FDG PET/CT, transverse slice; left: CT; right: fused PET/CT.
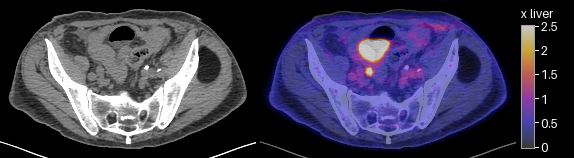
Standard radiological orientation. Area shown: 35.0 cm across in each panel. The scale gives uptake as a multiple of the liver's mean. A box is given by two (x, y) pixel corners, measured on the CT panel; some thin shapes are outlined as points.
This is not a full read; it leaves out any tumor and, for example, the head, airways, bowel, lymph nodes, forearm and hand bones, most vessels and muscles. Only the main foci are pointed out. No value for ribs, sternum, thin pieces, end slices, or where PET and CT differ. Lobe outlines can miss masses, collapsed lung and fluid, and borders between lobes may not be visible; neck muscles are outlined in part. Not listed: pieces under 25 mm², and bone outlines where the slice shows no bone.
Pelvis.
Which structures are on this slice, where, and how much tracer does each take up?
| Structure | Location | Uptake |
|---|---|---|
| left iliac artery | (157, 67)-(163, 76) | - |
| right iliac artery | (88, 72)-(95, 79) | - |
| left iliac vein | (147, 68)-(158, 77) | - |
| right iliac vein | (97, 67)-(103, 76) | - |
| left deep back muscles | (137, 134)-(148, 139) | - |
| right deep back muscles | (103, 131)-(122, 140) | - |
| left gluteus maximus | outline (218, 94) (222, 94) (222, 99) (211, 110) (179, 129) (168, 132) (170, 126) (185, 113) | mean uptake 0.3 times the liver's |
| right gluteus maximus | outline (41, 100) (51, 104) (70, 118) (86, 134) (78, 134) (67, 127) | mean uptake 0.3 times the liver's |
| left gluteus medius | outline (213, 40) (223, 48) (228, 59) (228, 82) (223, 89) (182, 109) (181, 104) (184, 98) (195, 85) (211, 83) (219, 75) (221, 62) (212, 48) | mean uptake 0.4 times the liver's |
| right gluteus medius | outline (30, 49) (34, 50) (35, 71) (65, 98) (71, 105) (73, 114) (68, 114) (33, 92) (26, 84) (23, 61) | mean uptake 0.3 times the liver's |
| left gluteus minimus | (200, 39)-(211, 49) and (191, 77)-(198, 84) | - |
| right gluteus minimus | outline (38, 45) (43, 47) (45, 53) (43, 59) (46, 61) (44, 65) (49, 69) (60, 89) (47, 80) (37, 65) (35, 49) | mean uptake 0.4 times the liver's |
| left iliopsoas | (160, 32)-(194, 77) | mean uptake 0.5 times the liver's |
| right iliopsoas | (54, 42)-(88, 81) | mean uptake 0.5 times the liver's |
| left ilium | outline (195, 39) (198, 43) (197, 68) (182, 93) (174, 115) (166, 126) (160, 128) (158, 124) (164, 100) (164, 85) (179, 71) | mean uptake 0.5 times the liver's |
| right ilium | outline (46, 39) (51, 43) (67, 75) (85, 86) (88, 110) (97, 129) (95, 134) (88, 132) (81, 124) (66, 91) (49, 68) | mean uptake 0.5 times the liver's |
| sacrum | (87, 89)-(163, 142) | mean uptake 0.5 times the liver's |
There is also increased uptake at (106, 68)-(112, 74) (peak above 2.5 times the liver's mean, the top of the scale), outside the named organs. Uptake is also increased at (99, 39)-(129, 61) (peak above 2.5 times the liver's mean, the top of the scale).